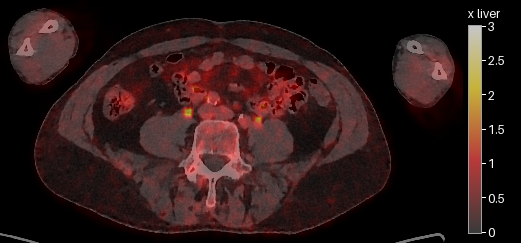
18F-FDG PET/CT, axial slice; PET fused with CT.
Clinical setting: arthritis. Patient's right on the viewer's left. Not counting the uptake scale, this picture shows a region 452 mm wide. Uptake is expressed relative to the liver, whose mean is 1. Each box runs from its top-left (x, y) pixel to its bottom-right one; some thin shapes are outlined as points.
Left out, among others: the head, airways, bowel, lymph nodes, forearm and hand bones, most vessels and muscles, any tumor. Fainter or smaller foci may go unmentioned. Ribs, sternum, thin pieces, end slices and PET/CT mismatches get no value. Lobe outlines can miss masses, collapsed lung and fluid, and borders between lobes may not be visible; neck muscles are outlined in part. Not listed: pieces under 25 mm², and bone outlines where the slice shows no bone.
Level of the iliac crests.
[{"structure": "left common iliac artery", "location": "(238, 113) to (251, 126)"}, {"structure": "right common iliac artery", "location": "(207, 92) to (218, 105)"}, {"structure": "left common iliac vein", "location": "(215, 106) to (234, 119)"}, {"structure": "right common iliac vein", "location": "(199, 104) to (214, 117)"}, {"structure": "left paraspinal muscles", "location": "(219, 177) to (284, 223)", "uptake": "about 0.2 x liver"}, {"structure": "right paraspinal muscles", "location": "(141, 172) to (204, 222)", "uptake": "about 0.3 x liver"}, {"structure": "left psoas muscle", "location": "(247, 120) to (289, 162)", "uptake": "about 0.3 x liver"}, {"structure": "right psoas muscle", "location": "(142, 113) to (189, 155)", "uptake": "about 0.2 x liver"}, {"structure": "vertebra", "location": "(180, 122) to (248, 208)", "uptake": "about 0.6 x liver"}]
Further areas of uptake in the abdomen or pelvis: (186, 109) to (190, 114); up to 2.6 x liver.